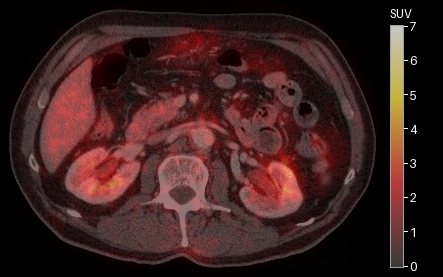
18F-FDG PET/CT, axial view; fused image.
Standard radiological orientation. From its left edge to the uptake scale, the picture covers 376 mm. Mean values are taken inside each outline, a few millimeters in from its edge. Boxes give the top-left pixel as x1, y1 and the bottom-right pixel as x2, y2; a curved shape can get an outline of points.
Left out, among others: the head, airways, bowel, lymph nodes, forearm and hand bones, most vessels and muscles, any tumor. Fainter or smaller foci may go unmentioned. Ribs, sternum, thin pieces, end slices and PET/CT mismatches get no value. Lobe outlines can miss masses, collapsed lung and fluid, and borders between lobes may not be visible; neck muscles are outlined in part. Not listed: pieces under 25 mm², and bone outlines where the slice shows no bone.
The slice passes through the abdomen.
Left kidney, x1=239 y1=162 x2=303 y2=217, SUVmean about 1.8. The right kidney is at x1=65 y1=147 x2=140 y2=203, SUVmean about 2.2. Liver x1=39 y1=59 x2=95 y2=172: SUVmean about 1.7. Pancreas, x1=136 y1=98 x2=178 y2=129, SUVmean about 1.6. Stomach at x1=181 y1=49 x2=204 y2=63. Aorta x1=191 y1=127 x2=214 y2=148: SUVmean about 1.3. The inferior vena cava is at x1=148 y1=132 x2=167 y2=143. The left deep back muscles are at x1=190 y1=212 x2=274 y2=254, SUVmean about 0.5. Right deep back muscles x1=99 y1=210 x2=178 y2=249: SUVmean about 0.6. Left psoas x1=211 y1=161 x2=226 y2=198: SUVmean about 0.6. Right psoas, x1=141 y1=158 x2=155 y2=192, SUVmean about 0.6. The vertebra is at outline 178,155 195,156 203,162 207,170 204,200 229,210 199,206 185,211 186,246 182,245 179,213 174,208 167,208 163,202 151,202 161,194 158,175 161,162 168,156, SUVmean about 1.1. Right ribs: x1=30 y1=155 x2=38 y2=169 and x1=67 y1=210 x2=78 y2=215. The left ribs are at x1=345 y1=169 x2=354 y2=183 and x1=298 y1=218 x2=314 y2=225.